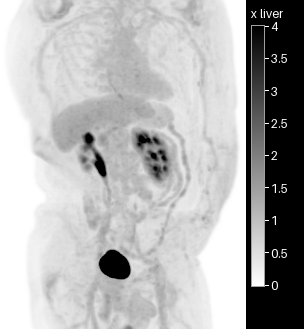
FDG PET of the trunk, maximum intensity projection, seen from 35° right of the front (right anterior oblique), shoulders to thighs, in inverted gray scale.
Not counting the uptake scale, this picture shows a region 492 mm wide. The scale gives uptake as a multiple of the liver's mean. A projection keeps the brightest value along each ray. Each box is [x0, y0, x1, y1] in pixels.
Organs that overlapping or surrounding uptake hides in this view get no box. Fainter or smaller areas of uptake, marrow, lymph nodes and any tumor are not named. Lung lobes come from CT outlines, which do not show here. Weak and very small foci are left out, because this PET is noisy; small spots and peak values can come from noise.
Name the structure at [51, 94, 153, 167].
Liver, projected value about 1.3 x the liver's mean.
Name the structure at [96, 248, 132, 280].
Urinary bladder, peak above 4 times the liver's mean, the top of the scale.
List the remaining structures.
Left kidney: [129, 127, 177, 189]; peak above 4 times the liver's mean, the top of the scale
Right kidney: [76, 130, 102, 180]; peak above 4 times the liver's mean, the top of the scale